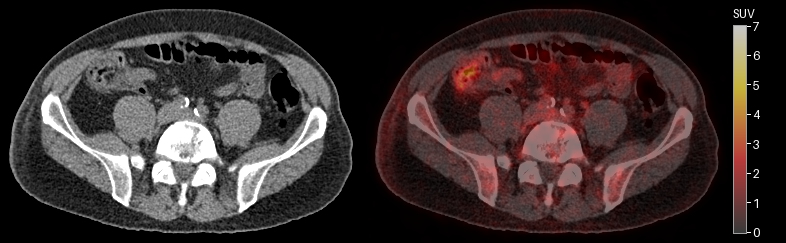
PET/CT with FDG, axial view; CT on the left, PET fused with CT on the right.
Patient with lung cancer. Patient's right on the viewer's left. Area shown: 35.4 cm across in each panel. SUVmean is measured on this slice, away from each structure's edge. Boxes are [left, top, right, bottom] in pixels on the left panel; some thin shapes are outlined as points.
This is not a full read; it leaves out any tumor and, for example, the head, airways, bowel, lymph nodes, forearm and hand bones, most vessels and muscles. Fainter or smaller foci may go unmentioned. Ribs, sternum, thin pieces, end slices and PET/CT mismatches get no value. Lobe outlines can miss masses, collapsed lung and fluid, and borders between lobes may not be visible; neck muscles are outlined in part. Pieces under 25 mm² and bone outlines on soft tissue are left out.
The slice passes through the pelvis.
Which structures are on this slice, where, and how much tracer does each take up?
[{"structure": "left common iliac artery", "location": "[194, 104, 208, 117]"}, {"structure": "right common iliac artery", "location": "[172, 95, 188, 108]"}, {"structure": "left common iliac vein", "location": "[175, 109, 202, 120]"}, {"structure": "right common iliac vein", "location": "[157, 104, 174, 123]", "uptake": "SUVmean 1.0"}, {"structure": "left deep back muscles", "location": "[191, 187, 233, 219]", "uptake": "SUVmean 0.5"}, {"structure": "right deep back muscles", "location": "[135, 180, 177, 217]", "uptake": "SUVmean 0.5"}, {"structure": "left gluteus medius", "location": "[261, 141, 322, 195]", "uptake": "SUVmean 0.4"}, {"structure": "right gluteus medius", "location": "outline 41,127 53,130 67,143 93,158 105,170 108,188 100,188 49,154 41,143", "uptake": "SUVmean 0.5"}, {"structure": "left psoas", "location": "[217, 101, 257, 143]", "uptake": "SUVmean 0.5"}, {"structure": "left iliacus", "location": "outline 301,119 305,119 302,131 287,148 256,160 246,157 246,153 255,147 287,138", "uptake": "SUVmean 0.6"}, {"structure": "right iliopsoas", "location": "[78, 96, 154, 152]", "uptake": "SUVmean 0.6"}, {"structure": "left ilium", "location": "outline 315,106 325,113 322,134 296,154 267,169 256,200 238,211 238,172 241,167 274,158 290,149 303,132", "uptake": "SUVmean 1.1"}, {"structure": "right ilium", "location": "outline 50,92 56,93 66,122 84,143 100,152 126,156 131,176 128,205 118,202 112,195 109,173 99,158 44,122 41,104", "uptake": "SUVmean 1.2"}, {"structure": "sacrum", "location": "[131, 155, 145, 169] and [154, 161, 165, 169] and [229, 164, 236, 171] and [207, 166, 213, 171]"}, {"structure": "vertebra", "location": "[157, 121, 216, 162] and [157, 169, 174, 183] and [194, 169, 210, 185] and [178, 189, 185, 203]", "uptake": "SUVmean 1.0"}]